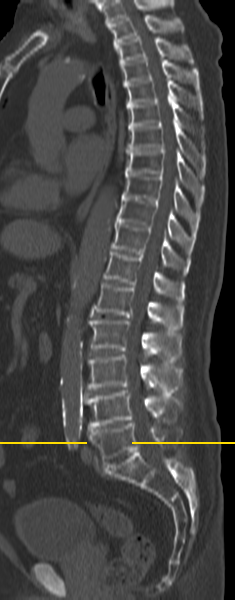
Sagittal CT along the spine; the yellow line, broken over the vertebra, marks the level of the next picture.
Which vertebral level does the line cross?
Level: L5.
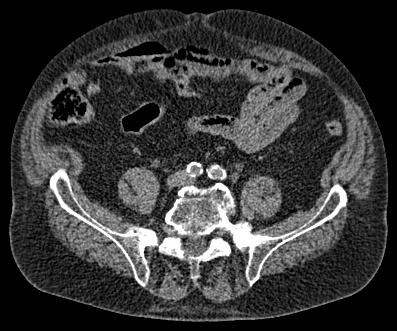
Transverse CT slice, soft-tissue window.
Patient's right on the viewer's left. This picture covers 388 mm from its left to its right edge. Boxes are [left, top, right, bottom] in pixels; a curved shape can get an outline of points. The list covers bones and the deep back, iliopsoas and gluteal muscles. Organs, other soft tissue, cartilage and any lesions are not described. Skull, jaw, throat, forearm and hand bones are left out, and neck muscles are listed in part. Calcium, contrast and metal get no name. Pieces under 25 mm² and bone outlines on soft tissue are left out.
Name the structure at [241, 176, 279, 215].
Left psoas.
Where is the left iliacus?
Outline 321,190 325,190 325,197 311,219 275,234 263,231 264,227 279,223 308,207.
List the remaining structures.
Right gluteus medius: outline 49,203 105,238 122,253 128,269 118,271 64,245 50,229 46,208
Left gluteus medius: outline 340,215 343,216 342,231 328,249 274,274 264,272 264,264 273,253
Left ilium: outline 337,183 345,190 345,205 332,219 273,249 263,261 259,277 249,286 246,279 249,249 258,235 280,237 299,229 317,214 333,184
Right psoas: [121, 169, 157, 208]
Sacrum: [135, 227, 157, 245] and [233, 229, 257, 248] and [160, 238, 174, 248]
L5 vertebra: [166, 183, 246, 236] and outline 212,244 219,244 225,249 226,254 200,260 199,276 193,279 190,276 189,257 202,257 and [164, 244, 183, 257]
Left deep back muscles: [203, 261, 242, 299]
Right deep back muscles: [152, 258, 189, 297]
Right ilium: outline 61,167 68,175 78,202 96,221 119,233 132,229 135,239 143,246 143,257 149,269 145,286 135,279 122,249 103,232 61,206 50,186 50,178
Right iliacus: outline 78,190 92,203 120,216 125,226 115,228 98,219 81,203